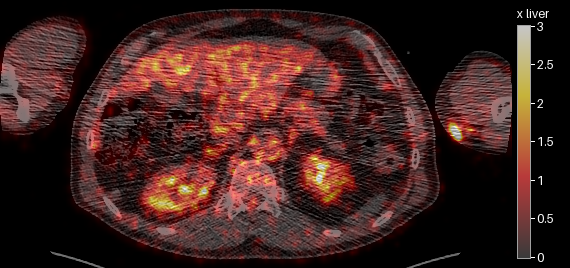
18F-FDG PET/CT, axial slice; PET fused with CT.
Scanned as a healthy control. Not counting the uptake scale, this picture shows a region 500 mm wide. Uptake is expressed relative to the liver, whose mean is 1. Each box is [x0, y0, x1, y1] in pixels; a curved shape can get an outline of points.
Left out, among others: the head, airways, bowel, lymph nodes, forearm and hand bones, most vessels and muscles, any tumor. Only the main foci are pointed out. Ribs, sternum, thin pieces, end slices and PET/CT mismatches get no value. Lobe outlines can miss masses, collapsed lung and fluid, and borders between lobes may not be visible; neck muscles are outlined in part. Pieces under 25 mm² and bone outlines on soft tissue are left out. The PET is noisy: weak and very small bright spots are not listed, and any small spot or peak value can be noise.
The slice passes through the abdomen.
Left adrenal at [290, 128, 297, 144]. The gallbladder is at [158, 86, 180, 99]. Left kidney, [305, 159, 337, 191], about 1.9 x liver. Right kidney, [144, 165, 215, 211], about 1.4 x liver. Liver, [118, 36, 326, 121], mean uptake on this slice 1.1 times the whole liver's mean. Pancreas, [288, 102, 347, 161], about 0.7 x liver. Spleen at [341, 189, 390, 225]. Stomach with its contents, [308, 63, 343, 98], about 0.4 x liver; within 1 cm of its outline or inside it: up to 2.3 x liver. The aorta is at [249, 131, 280, 161], about 1.0 x liver. IVC at [216, 134, 240, 147]. Portal or splenic vein at [220, 110, 241, 124]. The left paraspinal muscles are at [258, 215, 322, 247], about 0.2 x liver. Right paraspinal muscles, [181, 215, 248, 243], about 0.2 x liver. Left humerus [491, 96, 511, 123]: about 0.2 x liver. Right humerus [0, 63, 29, 121]: about 0.2 x liver. Vertebra [228, 160, 280, 217]: about 0.8 x liver. Right ribs: [98, 91, 108, 105] and [86, 131, 93, 148] and [216, 195, 226, 209] and [104, 197, 120, 216] and [158, 228, 174, 233]. Left ribs at [383, 67, 399, 86] and [408, 107, 414, 123] and [412, 149, 419, 168] and [276, 189, 284, 199] and [374, 211, 391, 225] and [324, 231, 339, 236].
Increased uptake in or close to the left kidney lies at [315, 163, 327, 184]; peak above the display maximum of 3 x liver. Increased uptake in or close to the right kidney lies at [150, 198, 177, 208], [180, 185, 191, 193] and [200, 187, 207, 195]; highest among them: peak above the display maximum of 3 x liver.
Focal uptake in or next to an arm or hand, at [449, 124, 461, 140]: peak above the display maximum of 3 x liver.